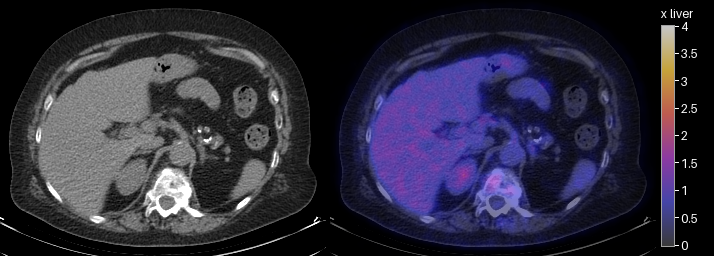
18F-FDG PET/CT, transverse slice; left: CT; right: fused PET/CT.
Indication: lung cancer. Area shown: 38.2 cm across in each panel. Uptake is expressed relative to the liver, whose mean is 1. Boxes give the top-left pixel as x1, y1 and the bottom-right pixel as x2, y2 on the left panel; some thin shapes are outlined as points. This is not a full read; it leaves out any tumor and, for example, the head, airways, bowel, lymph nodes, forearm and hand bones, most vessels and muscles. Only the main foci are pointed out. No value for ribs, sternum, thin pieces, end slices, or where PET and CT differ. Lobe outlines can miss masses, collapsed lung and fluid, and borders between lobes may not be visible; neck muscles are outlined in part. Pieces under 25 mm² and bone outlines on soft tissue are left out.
Abdomen.
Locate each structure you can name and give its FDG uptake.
| Structure | Location | Uptake |
|---|---|---|
| left adrenal gland | x1=199 y1=146 x2=215 y2=164 | - |
| right adrenal gland | x1=134 y1=150 x2=150 y2=155 | - |
| right kidney | x1=116 y1=160 x2=145 y2=195 | mean uptake 1.2 times the liver's |
| liver | x1=39 y1=57 x2=157 y2=214 | mean uptake on this slice 1.0 times the whole liver's mean |
| spleen | x1=231 y1=159 x2=266 y2=198 | mean uptake 0.7 times the liver's |
| stomach | x1=151 y1=53 x2=198 y2=82 | mean uptake 0.8 times the liver's |
| aorta | x1=169 y1=143 x2=194 y2=165 | mean uptake 0.8 times the liver's |
| inferior vena cava | x1=137 y1=135 x2=163 y2=149 | - |
| portal and splenic vein | x1=118 y1=126 x2=138 y2=137 | - |
| left deep back muscles | x1=167 y1=216 x2=218 y2=233 | mean uptake 0.5 times the liver's |
| right deep back muscles | x1=112 y1=213 x2=157 y2=229 | mean uptake 0.4 times the liver's |
| vertebrae (parts of two levels) | x1=145 y1=173 x2=187 y2=216 and x1=177 y1=173 x2=188 y2=187 | mean uptake 1.1 times the liver's |
| right ribs | x1=44 y1=97 x2=51 y2=109 and x1=36 y1=128 x2=40 y2=142 and x1=47 y1=182 x2=60 y2=201 and x1=143 y1=195 x2=152 y2=205 and x1=90 y1=216 x2=104 y2=222 | - |
| left ribs | x1=271 y1=93 x2=277 y2=102 and x1=276 y1=117 x2=282 y2=128 and x1=272 y1=152 x2=278 y2=167 and x1=237 y1=197 x2=250 y2=209 and x1=184 y1=206 x2=203 y2=216 | - |